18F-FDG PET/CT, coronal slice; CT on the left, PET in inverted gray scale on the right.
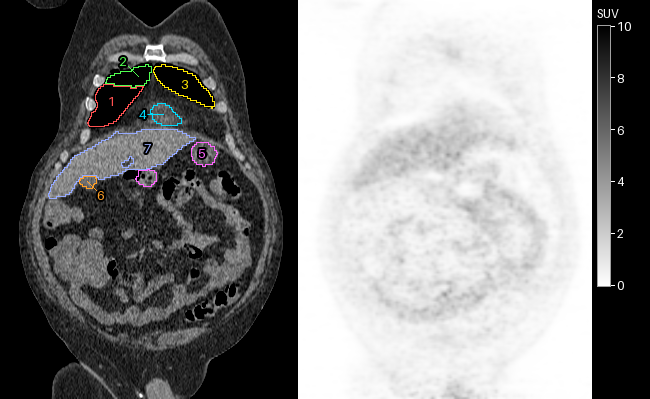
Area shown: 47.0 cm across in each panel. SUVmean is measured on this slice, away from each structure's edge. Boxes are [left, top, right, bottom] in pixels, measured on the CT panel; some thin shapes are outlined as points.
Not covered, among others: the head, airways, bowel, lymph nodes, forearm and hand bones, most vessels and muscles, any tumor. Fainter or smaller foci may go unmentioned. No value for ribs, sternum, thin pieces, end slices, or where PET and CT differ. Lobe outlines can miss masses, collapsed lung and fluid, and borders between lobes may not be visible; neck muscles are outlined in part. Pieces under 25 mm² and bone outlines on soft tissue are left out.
The plane lies in the front part of the trunk.
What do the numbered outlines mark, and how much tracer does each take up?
1: middle lobe of the right lung, mean SUV 0.3, well below the liver
2: upper lobe of the right lung, mean SUV 0.4, well below the liver
3: upper lobe of the left lung, mean SUV 0.3, well below the liver
4: right ventricle, mean SUV 1.7, below the liver
5: stomach with its contents, mean SUV 0.7, well below the liver
6: gallbladder, mean SUV 1.2, below the liver
7: liver, mean SUV 2.2
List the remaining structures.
Sternum: [144, 45, 165, 61]
Right ribs: [93, 75, 97, 85] and [86, 97, 91, 110]